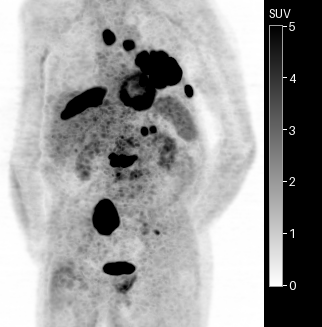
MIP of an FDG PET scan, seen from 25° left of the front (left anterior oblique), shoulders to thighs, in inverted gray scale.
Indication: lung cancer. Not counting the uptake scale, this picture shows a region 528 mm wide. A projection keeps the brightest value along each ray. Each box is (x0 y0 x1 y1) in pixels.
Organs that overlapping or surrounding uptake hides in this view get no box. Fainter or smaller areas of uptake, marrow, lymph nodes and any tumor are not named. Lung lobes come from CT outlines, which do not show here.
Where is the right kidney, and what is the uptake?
At (70 131 104 187); SUV up to 4.0 here.
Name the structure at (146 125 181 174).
Left kidney, peak above the display maximum of SUV 5.
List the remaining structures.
Heart: (91 60 159 113); peak above the display maximum of SUV 5
Liver: (47 90 143 169); around SUV 2.6 as projected
Bladder: (101 260 137 280); peak above the display maximum of SUV 5
Spleen: (147 94 199 142); around SUV 2.6 as projected
An area of increased uptake lies in the chest, left of the midline, covering (134 49 183 90); peak above the display maximum of SUV 5. Focal uptake over a left rib, at (183 84 194 98): peak above the display maximum of SUV 5. Increased uptake over the right pelvic bone covers (91 198 120 236) (peak above the display maximum of SUV 5). Focal uptake in the chest, near the midline, at (100 28 116 47): peak above the display maximum of SUV 5. An area of increased uptake lies in the lower chest or upper abdomen, right of the midline, covering (60 85 108 120); peak above the display maximum of SUV 5. Increased uptake over the spine covers (107 151 138 168) (peak above the display maximum of SUV 5).
Further increased uptake at (118 284 128 291) (peak above the display maximum of SUV 5) lies outside the named organs, though on this projection it may overlap them. There is also increased uptake at (126 136 134 147) on this projection (SUV up to 4.8 here).